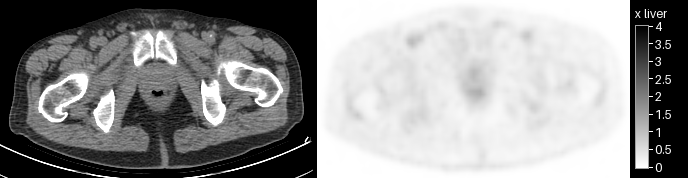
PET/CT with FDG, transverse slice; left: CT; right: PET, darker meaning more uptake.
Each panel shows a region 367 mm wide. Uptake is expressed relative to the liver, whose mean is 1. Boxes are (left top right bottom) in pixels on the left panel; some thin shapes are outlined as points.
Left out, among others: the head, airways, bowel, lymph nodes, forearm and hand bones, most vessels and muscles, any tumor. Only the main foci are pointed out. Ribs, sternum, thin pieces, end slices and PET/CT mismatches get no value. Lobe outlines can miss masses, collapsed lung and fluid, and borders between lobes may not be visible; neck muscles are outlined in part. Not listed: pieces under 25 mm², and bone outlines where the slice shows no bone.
The slice passes through the pelvis.
Outlined structures:
- Left femoral artery: (209 32 214 40)
- Right femoral artery: (90 37 96 45)
- Left femoral vein: (203 33 207 38)
- Left gluteus maximus: (176 107 284 152); mean uptake 0.2 times the liver's
- Right gluteus maximus: (34 122 146 151); mean uptake 0.3 times the liver's
- Left iliopsoas: (220 37 251 60); mean uptake 0.3 times the liver's
- Right iliopsoas: (62 47 89 67); mean uptake 0.4 times the liver's
- Left ischium: (201 82 225 125); mean uptake 0.5 times the liver's
- Left pubic bone: (155 31 176 65); mean uptake 0.5 times the liver's
- Right ischium: (94 91 113 132); mean uptake 0.6 times the liver's
- Right pubic bone: (133 31 152 66); mean uptake 0.6 times the liver's
- Left femur: (218 60 282 106); mean uptake 0.3 times the liver's
- Right femur: (38 72 88 122); mean uptake 0.3 times the liver's